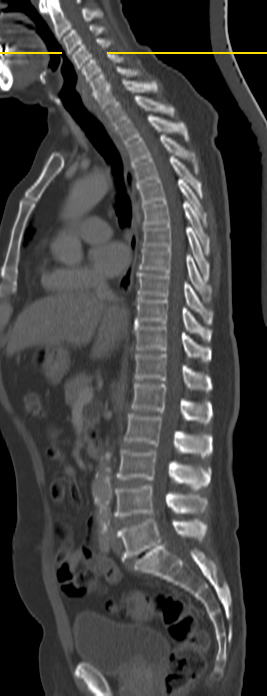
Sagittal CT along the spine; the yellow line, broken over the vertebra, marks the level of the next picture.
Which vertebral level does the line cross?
Level: C4.
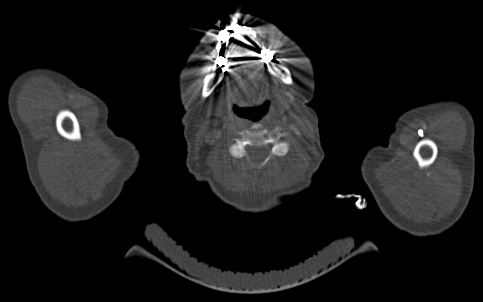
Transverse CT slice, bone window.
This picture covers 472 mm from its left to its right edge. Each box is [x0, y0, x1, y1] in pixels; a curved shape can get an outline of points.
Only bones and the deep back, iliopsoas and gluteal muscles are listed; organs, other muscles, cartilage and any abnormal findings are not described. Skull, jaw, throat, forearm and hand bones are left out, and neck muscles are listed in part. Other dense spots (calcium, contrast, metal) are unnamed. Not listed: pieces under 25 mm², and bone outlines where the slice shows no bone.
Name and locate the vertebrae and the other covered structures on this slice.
Structures:
Part of C3: [251, 124, 261, 128]
C4 vertebra: [230, 127, 287, 157]
Left humerus: [413, 138, 437, 168]
Right humerus: [56, 109, 81, 142]
Left deep back muscles (part): [270, 170, 276, 177]